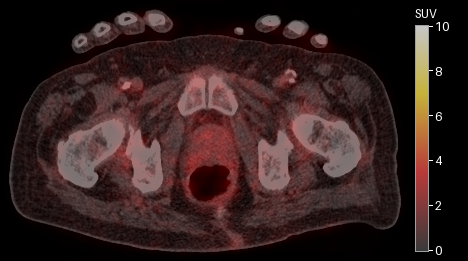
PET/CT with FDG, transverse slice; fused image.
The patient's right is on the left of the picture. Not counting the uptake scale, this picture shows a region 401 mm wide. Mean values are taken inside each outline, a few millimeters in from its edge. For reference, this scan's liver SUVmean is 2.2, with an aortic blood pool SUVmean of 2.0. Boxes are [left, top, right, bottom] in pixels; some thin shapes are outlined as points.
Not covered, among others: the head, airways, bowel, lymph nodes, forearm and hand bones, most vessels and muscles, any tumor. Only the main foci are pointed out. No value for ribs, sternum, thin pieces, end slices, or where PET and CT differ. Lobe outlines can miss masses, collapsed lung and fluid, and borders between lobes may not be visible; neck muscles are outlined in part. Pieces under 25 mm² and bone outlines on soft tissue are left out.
The slice passes through the pelvis.
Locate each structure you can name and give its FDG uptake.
Outlined structures:
Left femoral artery: [285, 70, 296, 81]
Right femoral artery: [119, 78, 129, 87]
Left femoral vein: [274, 78, 284, 86]
Right femoral vein: [131, 78, 142, 89]
Left gluteus maximus: [245, 176, 373, 226]; SUVmean about 0.7
Right gluteus maximus: [57, 188, 196, 234]; SUVmean about 0.7
Left iliopsoas: [296, 82, 329, 112]; SUVmean about 0.9
Right iliopsoas: [93, 85, 119, 109]; SUVmean about 0.9
Left ischium: [259, 138, 292, 189]; SUVmean about 0.9
Left pubic bone: [208, 73, 236, 115]; SUVmean about 1.3
Right ischium: [130, 141, 161, 192]; SUVmean about 0.9
Right pubic bone: [177, 76, 204, 115]; SUVmean about 1.3
Left femur: [291, 112, 361, 176] and [280, 130, 288, 139]; SUVmean about 0.7
Right femur: [57, 116, 138, 187]; SUVmean about 0.6